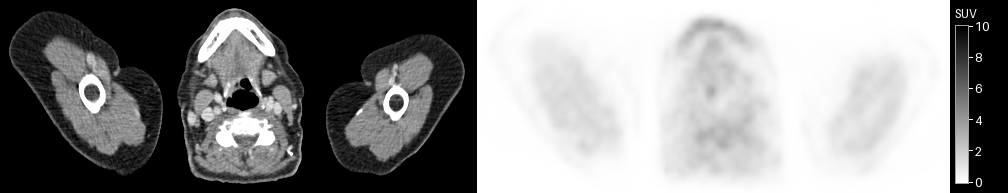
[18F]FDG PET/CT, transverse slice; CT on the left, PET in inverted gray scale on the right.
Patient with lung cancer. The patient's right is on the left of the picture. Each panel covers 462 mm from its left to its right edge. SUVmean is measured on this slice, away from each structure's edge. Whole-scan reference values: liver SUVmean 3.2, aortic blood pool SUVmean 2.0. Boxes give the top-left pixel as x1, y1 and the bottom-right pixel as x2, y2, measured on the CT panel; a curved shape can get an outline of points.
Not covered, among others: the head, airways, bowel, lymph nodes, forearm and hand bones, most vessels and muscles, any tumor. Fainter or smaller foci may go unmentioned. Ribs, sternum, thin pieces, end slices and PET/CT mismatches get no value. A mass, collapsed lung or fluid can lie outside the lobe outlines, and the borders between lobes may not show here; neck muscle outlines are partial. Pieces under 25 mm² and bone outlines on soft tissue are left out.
Level of the middle cervical spine.
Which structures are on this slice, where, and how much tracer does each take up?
Left deep back muscles (part) at x1=254 y1=152 x2=265 y2=164. Left humerus x1=383 y1=86 x2=407 y2=121: SUVmean 1.1. Right humerus, x1=79 y1=75 x2=105 y2=113, SUVmean 1.4. Cervical vertebrae (parts of two levels) x1=217 y1=118 x2=273 y2=144 and x1=223 y1=135 x2=235 y2=144: SUVmean 2.5.